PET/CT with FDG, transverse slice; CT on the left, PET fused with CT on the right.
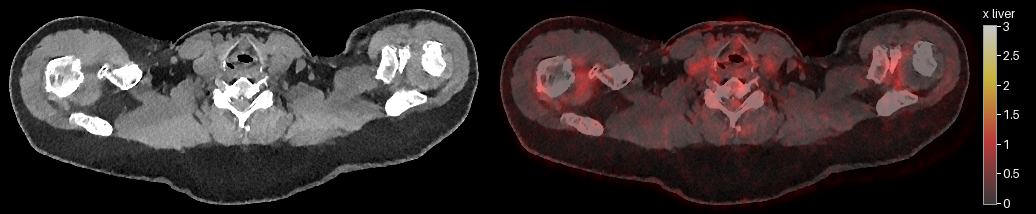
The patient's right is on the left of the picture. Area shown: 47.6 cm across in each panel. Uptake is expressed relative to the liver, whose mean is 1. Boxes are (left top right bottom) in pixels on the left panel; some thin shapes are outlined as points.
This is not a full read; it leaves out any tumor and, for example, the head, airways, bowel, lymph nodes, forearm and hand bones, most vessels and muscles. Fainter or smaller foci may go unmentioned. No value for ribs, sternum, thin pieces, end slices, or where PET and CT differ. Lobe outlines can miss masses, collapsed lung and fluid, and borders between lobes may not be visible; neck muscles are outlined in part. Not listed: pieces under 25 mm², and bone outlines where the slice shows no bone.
Level of the lower cervical spine.
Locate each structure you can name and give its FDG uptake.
[{"structure": "left paraspinal muscles (part)", "location": "(250 111 284 139)", "uptake": "about 0.3 x liver"}, {"structure": "right paraspinal muscles (part)", "location": "(202 110 234 138)", "uptake": "about 0.3 x liver"}, {"structure": "left clavicle", "location": "(371 45 397 81)", "uptake": "about 0.4 x liver"}, {"structure": "right clavicle", "location": "(99 62 145 89)", "uptake": "about 0.3 x liver"}, {"structure": "left humerus", "location": "(414 41 450 80)", "uptake": "about 0.1 x liver"}, {"structure": "right humerus", "location": "(42 55 87 100)", "uptake": "about 0.2 x liver"}, {"structure": "left scapula", "location": "(385 92 422 118) and (397 49 413 71)", "uptake": "about 0.2 x liver"}, {"structure": "right scapula", "location": "(73 115 113 137)", "uptake": "about 0.4 x liver"}, {"structure": "cervical vertebrae (parts of two levels)", "location": "(216 78 259 98) and (213 90 235 106) and (239 92 274 114) and (214 102 247 132) and (260 104 270 107)"}]